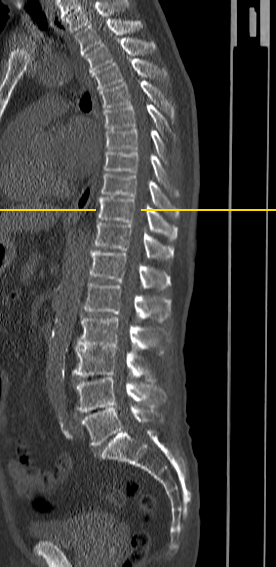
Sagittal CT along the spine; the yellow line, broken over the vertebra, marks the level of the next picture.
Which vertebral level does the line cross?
The line crosses the T10 vertebral body.
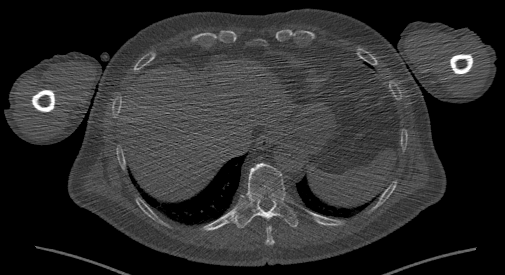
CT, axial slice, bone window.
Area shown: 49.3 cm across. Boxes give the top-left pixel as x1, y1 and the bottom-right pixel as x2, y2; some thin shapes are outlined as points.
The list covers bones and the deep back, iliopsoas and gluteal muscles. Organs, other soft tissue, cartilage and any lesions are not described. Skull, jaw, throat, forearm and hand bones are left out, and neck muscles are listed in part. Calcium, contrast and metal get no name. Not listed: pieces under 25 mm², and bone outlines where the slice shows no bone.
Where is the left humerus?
At x1=449 y1=54 x2=473 y2=74.
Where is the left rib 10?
At x1=309 y1=213 x2=343 y2=225.
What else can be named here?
Right rib 10: outline 242,196 244,196 246,203 232,221 217,228 201,228 226,215 239,203
Right rib 6: x1=134 y1=52 x2=156 y2=70
Left paraspinal muscles: x1=274 y1=222 x2=325 y2=245
T10: x1=235 y1=163 x2=298 y2=227
Right rib 9: x1=135 y1=197 x2=169 y2=226
Right paraspinal muscles: x1=211 y1=220 x2=264 y2=247
Left rib 9: x1=372 y1=181 x2=396 y2=210
Right rib 7: x1=112 y1=96 x2=120 y2=115
Part of T9: x1=266 y1=227 x2=273 y2=244
Right humerus: x1=31 y1=89 x2=55 y2=112
Left rib 8: x1=400 y1=129 x2=407 y2=151
Left rib 7: x1=389 y1=81 x2=400 y2=100
Right rib 8: x1=117 y1=145 x2=125 y2=168
Left rib 6: x1=357 y1=48 x2=376 y2=64